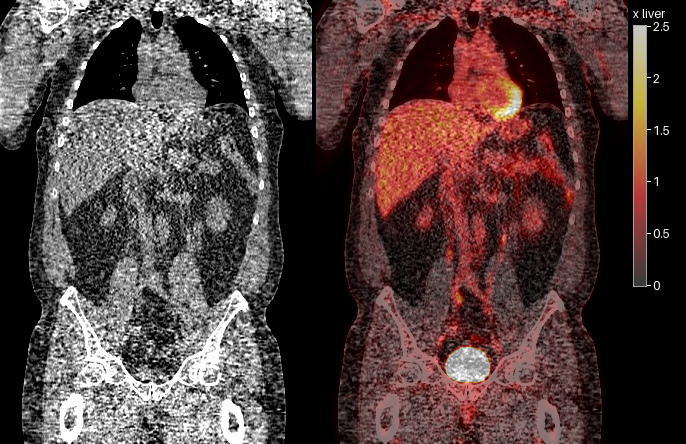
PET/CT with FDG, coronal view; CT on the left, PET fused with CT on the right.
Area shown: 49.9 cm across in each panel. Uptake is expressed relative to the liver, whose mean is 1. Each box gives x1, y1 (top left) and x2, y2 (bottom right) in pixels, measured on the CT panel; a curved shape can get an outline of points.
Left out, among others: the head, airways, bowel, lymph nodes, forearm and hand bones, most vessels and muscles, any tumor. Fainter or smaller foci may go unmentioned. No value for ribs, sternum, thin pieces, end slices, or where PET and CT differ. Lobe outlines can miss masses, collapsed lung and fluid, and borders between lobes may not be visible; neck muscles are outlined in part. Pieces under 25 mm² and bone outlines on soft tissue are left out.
The plane lies in the middle of the trunk.
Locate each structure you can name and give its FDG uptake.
Outlined structures:
- Urinary bladder: x1=136 y1=368 x2=164 y2=379; peak above 2.5 times the liver's mean, the top of the scale
- Left kidney: x1=207 y1=199 x2=229 y2=232
- Right kidney: x1=101 y1=212 x2=114 y2=226
- Liver: x1=58 y1=101 x2=181 y2=217; here 1.0 times the whole liver's mean
- Left lower lobe: x1=226 y1=100 x2=247 y2=112
- Right middle lobe: x1=73 y1=73 x2=135 y2=110; mean uptake 0.2 times the liver's
- Left upper lobe: x1=175 y1=19 x2=243 y2=106; mean uptake 0.2 times the liver's
- Right upper lobe: x1=85 y1=21 x2=140 y2=74; mean uptake 0.2 times the liver's
- Pancreas: x1=168 y1=149 x2=192 y2=169 and x1=140 y1=173 x2=151 y2=187; mean uptake 0.6 times the liver's
- Stomach: x1=180 y1=117 x2=210 y2=143; mean uptake 0.8 times the liver's
- Myocardium: outline 190,85 196,85 203,89 203,106 192,116 185,116 184,118 174,116 169,108 184,111 194,106 197,98 190,90; mean uptake 2.4 times the liver's
- Left atrium: x1=155 y1=76 x2=185 y2=106; mean uptake 1.0 times the liver's
- Right atrium: x1=133 y1=81 x2=158 y2=107; mean uptake 0.9 times the liver's
- Left ventricle: x1=172 y1=89 x2=196 y2=110; mean uptake 1.1 times the liver's
- Aorta: x1=147 y1=41 x2=177 y2=61 and x1=156 y1=214 x2=168 y2=247; mean uptake 0.8 times the liver's
- Left iliac artery: outline 162,290 168,293 172,300 176,314 175,318 173,318 171,308 165,301
- Left external iliac artery: x1=175 y1=336 x2=180 y2=340
- Right iliac artery: x1=135 y1=292 x2=142 y2=313 and x1=124 y1=334 x2=128 y2=337
- Left iliac vein: x1=151 y1=281 x2=163 y2=298
- Left external iliac vein: x1=175 y1=340 x2=184 y2=352
- Right iliac vein: x1=136 y1=265 x2=147 y2=292
- Right external iliac vein: x1=121 y1=337 x2=126 y2=349
- Inferior vena cava: x1=138 y1=215 x2=153 y2=264; mean uptake 0.6 times the liver's
- Portal and splenic vein: x1=119 y1=152 x2=151 y2=172; mean uptake 0.7 times the liver's
- Pulmonary artery: x1=157 y1=54 x2=184 y2=71; mean uptake 0.8 times the liver's
- Left gluteus medius: x1=230 y1=312 x2=257 y2=370; mean uptake 0.2 times the liver's
- Right gluteus medius: x1=44 y1=309 x2=70 y2=380; mean uptake 0.2 times the liver's
- Left gluteus minimus: x1=221 y1=325 x2=238 y2=373; mean uptake 0.2 times the liver's
- Right gluteus minimus: x1=69 y1=315 x2=82 y2=362; mean uptake 0.2 times the liver's
- Left iliopsoas: x1=171 y1=254 x2=229 y2=349 and x1=227 y1=380 x2=229 y2=384; mean uptake 0.2 times the liver's
- Right iliopsoas: x1=79 y1=256 x2=135 y2=352; mean uptake 0.2 times the liver's
- Left ilium, acetabulum and pubic bone: outline 235,290 243,297 248,308 245,311 238,311 229,319 218,343 217,361 205,362 201,366 196,383 186,384 174,381 168,392 161,399 155,401 152,385 163,384 171,380 179,370 183,360 202,349 207,338 226,313 230,296; mean uptake 0.4 times the liver's
- Right ilium, acetabulum and pubic bone: outline 69,286 73,286 76,290 79,308 93,328 93,332 102,348 119,359 123,368 134,380 149,385 150,395 148,399 145,401 141,399 126,381 117,384 108,383 103,376 102,369 85,359 87,353 82,325 68,306 60,302 63,293; mean uptake 0.4 times the liver's
- Left femur: x1=221 y1=399 x2=243 y2=443 and x1=198 y1=363 x2=220 y2=386; mean uptake 0.2 times the liver's
- Right femur: x1=59 y1=393 x2=82 y2=443 and x1=80 y1=363 x2=103 y2=387; mean uptake 0.2 times the liver's
- Left humerus: x1=252 y1=0 x2=281 y2=21; mean uptake 0.2 times the liver's
- Right humerus: x1=37 y1=0 x2=68 y2=33; mean uptake 0.2 times the liver's
- Left scapula: x1=232 y1=0 x2=245 y2=5 and x1=248 y1=0 x2=251 y2=3
- Right scapula: x1=74 y1=0 x2=87 y2=9; mean uptake 0.3 times the liver's
- Right ribs: x1=112 y1=21 x2=121 y2=27 and x1=93 y1=41 x2=98 y2=47 and x1=82 y1=62 x2=86 y2=69 and x1=75 y1=81 x2=79 y2=88 and x1=68 y1=100 x2=72 y2=107 and x1=63 y1=117 x2=67 y2=125 and x1=58 y1=136 x2=62 y2=146 and x1=54 y1=161 x2=58 y2=170 and x1=52 y1=188 x2=56 y2=197
- Left ribs: x1=197 y1=18 x2=206 y2=24 and x1=220 y1=35 x2=226 y2=41 and x1=232 y1=53 x2=237 y2=61 and x1=240 y1=73 x2=245 y2=80 and x1=244 y1=89 x2=248 y2=97 and x1=249 y1=107 x2=253 y2=116 and x1=251 y1=126 x2=257 y2=137 and x1=257 y1=151 x2=260 y2=160 and x1=260 y1=180 x2=262 y2=188 and x1=253 y1=214 x2=258 y2=223
On PET there is increased uptake at x1=129 y1=347 x2=173 y2=381, in or next to the urinary bladder (peak above 2.5 times the liver's mean, the top of the scale). The bladder's area of uptake on PET is larger than its outline on the CT.